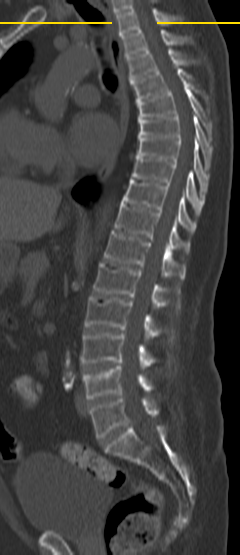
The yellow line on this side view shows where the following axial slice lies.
The line crosses the T2 vertebral body.
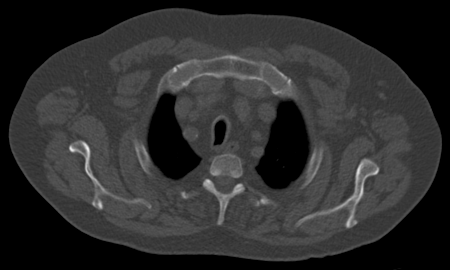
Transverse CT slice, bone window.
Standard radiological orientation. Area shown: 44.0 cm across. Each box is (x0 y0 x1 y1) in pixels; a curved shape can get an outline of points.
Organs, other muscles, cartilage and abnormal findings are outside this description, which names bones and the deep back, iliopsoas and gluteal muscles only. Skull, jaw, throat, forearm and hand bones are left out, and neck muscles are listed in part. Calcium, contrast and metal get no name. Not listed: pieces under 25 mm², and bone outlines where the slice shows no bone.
[{"structure": "T2", "location": "(210 154 242 177) and outline 204,182 224,194 231,193 233,188 243,187 242,192 236,193 229,199 220,224 218,224 218,198 203,186"}, {"structure": "part of T3", "location": "(184 191 197 197) and (204 179 212 184) and (250 199 258 204)"}, {"structure": "left rib 1", "location": "(273 76 297 100)"}, {"structure": "left rib 2", "location": "outline 315,150 322,150 319,166 311,180 301,187 306,181 306,171"}, {"structure": "left rib 3", "location": "(259 196 271 203)"}, {"structure": "right rib 1", "location": "(156 65 186 96)"}, {"structure": "right rib 2", "location": "(135 141 149 173)"}, {"structure": "sternum", "location": "(198 54 260 80)"}, {"structure": "left scapula", "location": "outline 364,158 372,160 379,170 364,181 364,194 355,210 356,222 345,226 348,212 341,209 317,215 297,226 296,223 305,216 340,204 351,195 356,169"}, {"structure": "right scapula", "location": "outline 78,140 89,146 92,173 109,192 127,200 142,198 148,206 129,204 106,195 102,198 102,209 95,207 92,204 94,186 85,172 84,158 69,150 70,144"}, {"structure": "left paraspinal muscles", "location": "(229 198 262 226)"}, {"structure": "right paraspinal muscles", "location": "(178 193 215 223)"}]